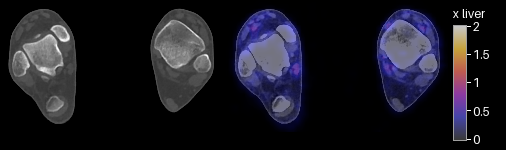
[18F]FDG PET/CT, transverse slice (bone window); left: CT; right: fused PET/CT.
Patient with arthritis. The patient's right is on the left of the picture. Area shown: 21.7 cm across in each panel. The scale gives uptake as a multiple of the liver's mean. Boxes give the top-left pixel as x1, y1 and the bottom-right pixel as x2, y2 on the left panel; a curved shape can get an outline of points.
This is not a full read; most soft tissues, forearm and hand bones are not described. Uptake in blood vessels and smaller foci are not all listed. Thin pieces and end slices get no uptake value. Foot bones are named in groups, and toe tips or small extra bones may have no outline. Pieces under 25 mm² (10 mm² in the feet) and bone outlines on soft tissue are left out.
The slice passes through the ankles or feet.
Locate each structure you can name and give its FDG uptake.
The left fibula is at x1=193 y1=52 x2=211 y2=71, mean uptake 0.1 times the liver's. Right fibula x1=12 y1=49 x2=31 y2=76: mean uptake 0.1 times the liver's. The left tibia is at x1=155 y1=20 x2=204 y2=68, mean uptake 0.1 times the liver's. Right tibia, x1=49 y1=25 x2=69 y2=45, mean uptake 0.1 times the liver's. Right tarsal bones x1=23 y1=31 x2=63 y2=79 and x1=47 y1=95 x2=65 y2=113: mean uptake 0.1 times the liver's.